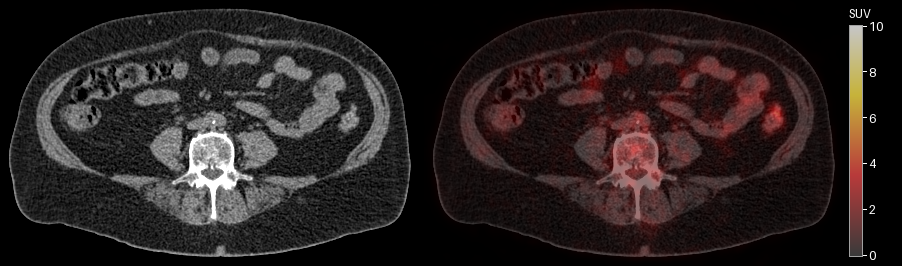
[18F]FDG PET/CT, axial view; left: CT; right: fused PET/CT.
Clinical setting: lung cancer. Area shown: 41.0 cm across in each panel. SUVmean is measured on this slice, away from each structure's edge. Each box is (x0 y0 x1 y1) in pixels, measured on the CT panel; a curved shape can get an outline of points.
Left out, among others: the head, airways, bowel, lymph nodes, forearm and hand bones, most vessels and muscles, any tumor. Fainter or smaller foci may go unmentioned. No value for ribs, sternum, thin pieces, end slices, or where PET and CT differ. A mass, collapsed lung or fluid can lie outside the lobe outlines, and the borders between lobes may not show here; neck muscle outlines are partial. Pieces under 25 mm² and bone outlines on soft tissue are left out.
Abdomen.
Anatomy and uptake:
- Left common iliac artery: (217 116 225 124)
- Inferior vena cava: (189 118 206 127)
- Left deep back muscles: (218 184 279 221); SUVmean 0.6
- Right deep back muscles: (147 187 208 223); SUVmean 0.7
- Left psoas: (240 131 274 167); SUVmean 1.0
- Right psoas: (154 128 182 169); SUVmean 0.8
- Vertebra: outline 207,133 225,135 229,139 233,145 234,169 251,178 238,178 234,186 217,185 214,218 212,195 205,183 199,186 186,181 174,183 189,170 190,142; SUVmean 1.9